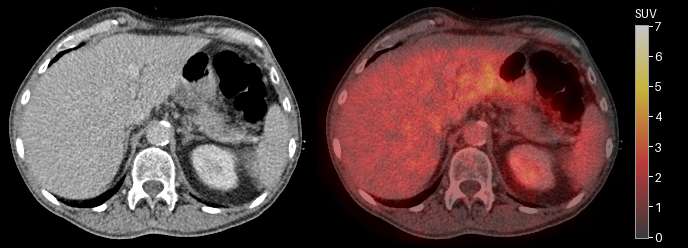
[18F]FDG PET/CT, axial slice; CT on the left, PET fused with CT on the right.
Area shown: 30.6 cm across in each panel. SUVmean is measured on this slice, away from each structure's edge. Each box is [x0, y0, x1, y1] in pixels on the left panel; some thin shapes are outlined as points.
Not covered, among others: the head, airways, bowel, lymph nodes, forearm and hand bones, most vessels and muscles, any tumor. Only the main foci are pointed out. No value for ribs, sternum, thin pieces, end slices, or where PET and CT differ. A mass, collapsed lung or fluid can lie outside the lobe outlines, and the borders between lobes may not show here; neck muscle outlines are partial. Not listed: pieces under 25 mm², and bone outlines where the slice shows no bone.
The slice passes through the abdomen.
On this slice:
- Left adrenal gland: [180, 129, 202, 143]
- Right adrenal gland: [125, 127, 133, 151]
- Left kidney: [192, 144, 236, 189]; SUVmean about 2.1
- Liver: [23, 33, 208, 199]; SUVmean about 2.0
- Right lower lobe: [78, 189, 116, 206]
- Pancreas: [189, 104, 250, 142]; SUVmean about 1.3
- Spleen: [251, 104, 288, 186]; SUVmean about 1.8
- Stomach: [177, 52, 214, 102]; SUVmean about 1.8
- Aorta: [146, 123, 171, 145]; SUVmean about 1.9
- Inferior vena cava: [126, 112, 147, 125]
- Portal and splenic vein: [129, 64, 139, 94]
- Left deep back muscles: [157, 204, 219, 229]; SUVmean about 0.7
- Right deep back muscles: [85, 206, 148, 229]; SUVmean about 0.8
- Vertebra: [128, 147, 177, 209]; SUVmean about 1.2
- Right ribs: [40, 59, 48, 71] and [21, 90, 28, 102] and [17, 138, 22, 155] and [43, 190, 57, 203] and [94, 204, 105, 211]
- Left ribs: [271, 67, 278, 82] and [283, 98, 290, 109] and [289, 138, 294, 155] and [251, 193, 265, 206] and [203, 207, 221, 212]